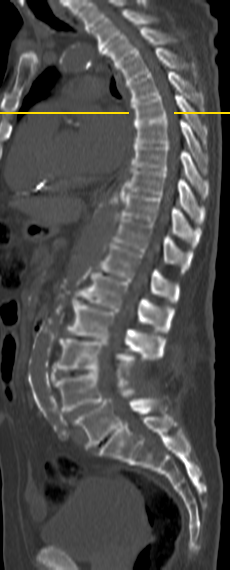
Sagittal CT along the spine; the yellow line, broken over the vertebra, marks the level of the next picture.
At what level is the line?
Level: T6.
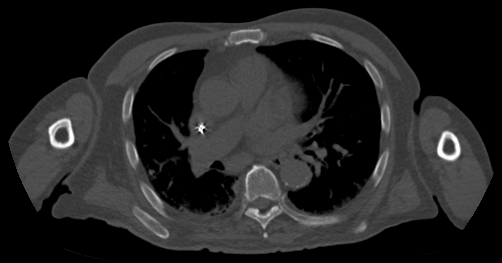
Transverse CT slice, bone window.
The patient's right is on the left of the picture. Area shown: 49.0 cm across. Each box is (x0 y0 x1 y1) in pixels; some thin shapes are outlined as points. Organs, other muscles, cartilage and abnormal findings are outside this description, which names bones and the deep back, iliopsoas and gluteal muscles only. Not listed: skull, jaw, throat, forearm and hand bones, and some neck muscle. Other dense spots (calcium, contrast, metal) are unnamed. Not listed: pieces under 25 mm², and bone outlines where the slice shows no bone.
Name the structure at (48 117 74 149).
Right humerus.
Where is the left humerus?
At (437 130 460 162).
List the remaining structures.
Right deep back muscles: (228 219 259 235)
Left scapula: (356 222 365 231)
Sternum: (228 28 262 44)
Right ribs: (147 48 176 69) and (123 90 133 123) and (126 142 137 169) and outline 141,184 145,184 160,199 163,211 170,218 164,217 152,206 144,195 and (240 199 246 212)
T6 vertebra: (246 165 279 201) and (244 209 280 228)
Part of T7: (269 205 277 211)
Left ribs: (312 35 342 47) and (365 61 382 87) and (381 105 390 134) and (372 152 388 186) and outline 282,195 284,203 298,214 316,218 337,216 337,220 328,223 302,224 282,209 279,204
Left deep back muscles: (269 219 300 237)
Right scapula: outline 135,206 158,221 167,230 168,236 163,238 150,230 135,215 133,211